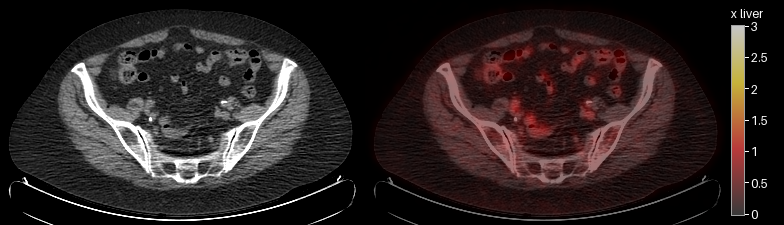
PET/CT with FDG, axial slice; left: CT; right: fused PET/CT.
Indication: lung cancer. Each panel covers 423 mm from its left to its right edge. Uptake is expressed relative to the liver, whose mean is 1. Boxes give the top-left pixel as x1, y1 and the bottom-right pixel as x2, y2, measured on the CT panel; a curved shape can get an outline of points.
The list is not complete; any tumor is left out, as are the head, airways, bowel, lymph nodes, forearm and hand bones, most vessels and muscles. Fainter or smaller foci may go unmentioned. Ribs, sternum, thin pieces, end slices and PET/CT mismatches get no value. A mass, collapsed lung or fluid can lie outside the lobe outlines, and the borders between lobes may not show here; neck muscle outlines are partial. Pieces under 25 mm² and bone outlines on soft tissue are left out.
Pelvic level.
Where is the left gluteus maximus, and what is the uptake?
Outline 293,131 299,135 287,154 245,177 230,179 230,175 254,154; mean uptake 0.2 times the liver's.
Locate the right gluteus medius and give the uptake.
Outline 62,91 68,92 89,118 115,137 122,149 117,150 96,138 71,129 62,119 59,110 58,98; mean uptake 0.3 times the liver's.
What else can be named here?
Left iliac vein: x1=220 y1=111 x2=229 y2=119
Right iliac artery: x1=145 y1=100 x2=153 y2=107
Left gluteus medius: outline 298,79 305,82 308,91 304,117 262,144 254,146 261,130 287,104; mean uptake 0.3 times the liver's
Left deep back muscles: x1=204 y1=180 x2=212 y2=185
Left iliopsoas: outline 275,77 278,79 277,95 269,107 257,117 241,121 225,106 232,97 242,107 262,103 270,93; mean uptake 0.2 times the liver's
Right iliopsoas: x1=96 y1=91 x2=142 y2=121; mean uptake 0.3 times the liver's
Right gluteus minimus: outline 75,78 80,83 84,100 103,123 80,105 73,83
Right iliac vein: x1=143 y1=106 x2=150 y2=114
Sacrum: outline 140,131 149,134 158,154 172,160 200,159 219,150 225,133 232,131 233,134 226,150 224,170 218,176 207,175 194,182 180,182 172,177 152,176 148,167 148,150; mean uptake 0.3 times the liver's
Left iliac artery: x1=221 y1=101 x2=225 y2=106
Left ilium: outline 285,59 296,66 289,73 283,99 261,121 248,149 225,171 226,157 235,136 234,130 246,122 256,120 272,104 279,91; mean uptake 0.5 times the liver's
Right deep back muscles: x1=163 y1=179 x2=176 y2=185
Right gluteus maximus: outline 73,134 92,141 143,169 152,180 153,186 141,186 96,167 74,146 71,140; mean uptake 0.3 times the liver's
Right ilium: outline 80,63 84,65 99,106 112,118 137,128 146,152 147,168 125,148 115,130 89,105 82,80 72,71; mean uptake 0.5 times the liver's